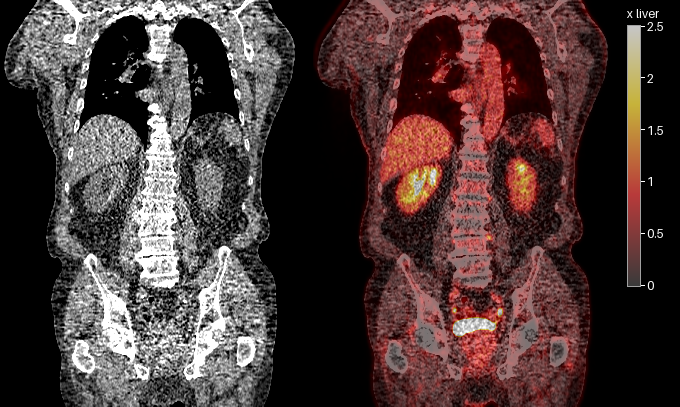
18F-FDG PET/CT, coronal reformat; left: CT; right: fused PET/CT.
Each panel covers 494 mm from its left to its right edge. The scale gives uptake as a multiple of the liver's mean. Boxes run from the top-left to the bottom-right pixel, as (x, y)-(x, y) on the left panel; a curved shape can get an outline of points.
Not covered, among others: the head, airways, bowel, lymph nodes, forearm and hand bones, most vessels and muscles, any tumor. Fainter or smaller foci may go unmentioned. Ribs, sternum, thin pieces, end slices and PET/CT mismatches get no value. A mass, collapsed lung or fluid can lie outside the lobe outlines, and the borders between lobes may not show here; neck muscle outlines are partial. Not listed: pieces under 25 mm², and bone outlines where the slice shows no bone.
The plane lies in the back part of the trunk.
Outlined structures:
Right adrenal gland: (130, 155)-(134, 162)
Urinary bladder: (146, 321)-(176, 336); peak over 2.5 x liver, where the scale ends
Left kidney: (193, 160)-(221, 211); mean uptake 1.2 times the liver's
Right kidney: (82, 167)-(126, 214); mean uptake 1.6 times the liver's
Liver: (67, 116)-(139, 185); mean uptake on this slice 1.0 times the whole liver's mean
Left lower lobe: (187, 59)-(237, 126); mean uptake 0.3 times the liver's
Right lower lobe: (79, 73)-(146, 144); mean uptake 0.3 times the liver's
Right middle lobe: (86, 76)-(122, 90); mean uptake 0.3 times the liver's
Left upper lobe: (172, 19)-(229, 77); mean uptake 0.2 times the liver's
Right upper lobe: (88, 18)-(146, 77); mean uptake 0.2 times the liver's
Spleen: (219, 120)-(239, 145) and (196, 141)-(203, 145); mean uptake 0.8 times the liver's
Aorta: (166, 44)-(190, 141); mean uptake 0.9 times the liver's
Portal and splenic vein: (205, 138)-(207, 141)
Left deep back muscles: (164, 0)-(182, 8)
Right deep back muscles: (135, 0)-(152, 8)
Left gluteus maximus: (238, 375)-(251, 400) and (261, 319)-(262, 327); mean uptake 0.3 times the liver's
Right gluteus maximus: (83, 392)-(88, 400)
Left gluteus medius: (225, 256)-(261, 334); mean uptake 0.3 times the liver's
Right gluteus medius: (66, 265)-(93, 342); mean uptake 0.3 times the liver's
Left gluteus minimus: outline (221, 287) (223, 288) (225, 304) (237, 328) (235, 331) (231, 331) (228, 327) (219, 304) (219, 290); mean uptake 0.3 times the liver's
Right gluteus minimus: outline (93, 284) (97, 285) (100, 291) (103, 302) (103, 317) (97, 333) (90, 339) (83, 340) (94, 324) (96, 299) (92, 290); mean uptake 0.3 times the liver's
Left psoas: (176, 192)-(195, 264); mean uptake 0.3 times the liver's
Left iliacus: (199, 262)-(217, 284); mean uptake 0.2 times the liver's
Right psoas: (119, 195)-(138, 270); mean uptake 0.2 times the liver's
Right iliopsoas: (98, 264)-(126, 296); mean uptake 0.3 times the liver's
Left ilium, acetabulum and ischium: outline (221, 246) (229, 249) (228, 263) (225, 273) (221, 277) (218, 290) (218, 308) (224, 327) (218, 337) (217, 345) (205, 357) (206, 364) (201, 367) (200, 375) (195, 378) (185, 378) (183, 366) (189, 365) (194, 358) (196, 329) (201, 314) (199, 291) (213, 280) (218, 271) (218, 252); mean uptake 0.3 times the liver's
Right ilium, acetabulum and ischium: outline (91, 253) (95, 258) (97, 273) (101, 280) (116, 296) (122, 299) (126, 307) (126, 314) (128, 315) (132, 332) (134, 362) (148, 369) (146, 378) (137, 377) (137, 372) (128, 357) (113, 350) (116, 337) (103, 328) (104, 302) (102, 294) (84, 261) (87, 255); mean uptake 0.4 times the liver's
Sacrum: (151, 278)-(176, 287)
Left femur: (236, 337)-(254, 366) and (214, 331)-(223, 340); mean uptake 0.1 times the liver's
Right femur: (72, 340)-(93, 372) and (102, 328)-(119, 347); mean uptake 0.1 times the liver's
Left scapula: outline (244, 0) (251, 0) (251, 2) (239, 12) (238, 18) (242, 26) (243, 39) (253, 51) (249, 62) (244, 55) (240, 25) (232, 12); mean uptake 0.4 times the liver's
Right scapula: outline (54, 0) (69, 0) (80, 12) (87, 13) (78, 22) (73, 44) (65, 43) (63, 38) (65, 34) (72, 34) (75, 30) (74, 19); mean uptake 0.3 times the liver's
Vertebrae (parts of 14 levels): (152, 0)-(165, 9) and (138, 6)-(154, 18) and (162, 6)-(179, 19) and (150, 23)-(169, 41) and (151, 42)-(167, 55) and (155, 56)-(162, 62) and (158, 117)-(162, 121) and (154, 123)-(167, 137) and (151, 139)-(170, 154) and (148, 157)-(173, 173) and (143, 177)-(173, 195) and (139, 198)-(172, 217) and (138, 217)-(173, 235) and (140, 237)-(173, 255) and (141, 256)-(176, 277); mean uptake 0.5 times the liver's
Right ribs: outline (131, 7) (137, 7) (137, 14) (122, 15) (119, 18) (107, 22) (107, 20) (112, 16) (116, 15) (117, 13) (125, 12) and (146, 25)-(148, 30) and (92, 34)-(97, 41) and (85, 48)-(90, 56) and (82, 63)-(87, 71) and (80, 79)-(85, 88) and (77, 100)-(83, 110) and (74, 120)-(78, 132) and (68, 146)-(72, 157) and (65, 182)-(67, 191)
Left ribs: (182, 6)-(192, 12) and (211, 22)-(220, 31) and (169, 23)-(174, 30) and (222, 38)-(227, 46) and (227, 53)-(232, 60) and (231, 69)-(235, 78) and (234, 89)-(239, 99) and (240, 113)-(243, 123) and (245, 139)-(248, 150) and (249, 177)-(251, 183) and (242, 203)-(243, 208)
On PET there is increased uptake at (205, 165)-(210, 170), in or next to the left kidney (peak uptake 2.4 times the liver's mean). On PET there is increased uptake at (98, 171)-(112, 197) and (116, 170)-(122, 183), in or next to the right kidney (brightest of these: peak over 2.5 x liver, where the scale ends). The bladder's uptake reaches beyond its CT outline.
There is increased uptake outside the named organs at (185, 309)-(188, 315) (peak over 2.5 x liver, where the scale ends).